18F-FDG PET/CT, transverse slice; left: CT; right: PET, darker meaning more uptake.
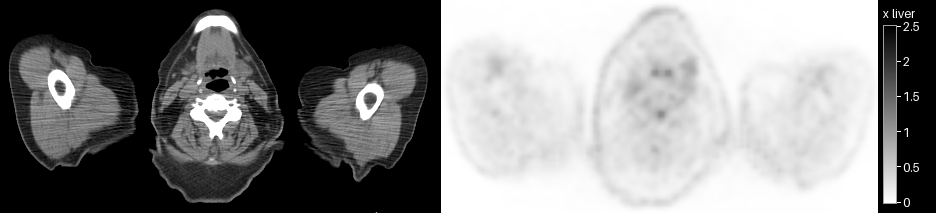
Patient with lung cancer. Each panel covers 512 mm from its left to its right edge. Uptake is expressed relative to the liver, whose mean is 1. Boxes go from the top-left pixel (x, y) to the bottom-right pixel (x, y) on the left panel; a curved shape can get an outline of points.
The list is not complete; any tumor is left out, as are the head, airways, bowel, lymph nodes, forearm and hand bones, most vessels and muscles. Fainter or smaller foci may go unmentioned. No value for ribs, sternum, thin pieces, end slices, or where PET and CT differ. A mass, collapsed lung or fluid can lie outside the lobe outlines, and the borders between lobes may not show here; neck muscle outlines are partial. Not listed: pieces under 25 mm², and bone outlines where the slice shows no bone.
Level of the middle cervical spine.
The left humerus is at (357, 83) to (383, 119), mean uptake 0.3 times the liver's. Right humerus, (48, 70) to (73, 107), mean uptake 0.2 times the liver's. Cervical vertebra, (190, 95) to (240, 138), mean uptake 0.5 times the liver's.